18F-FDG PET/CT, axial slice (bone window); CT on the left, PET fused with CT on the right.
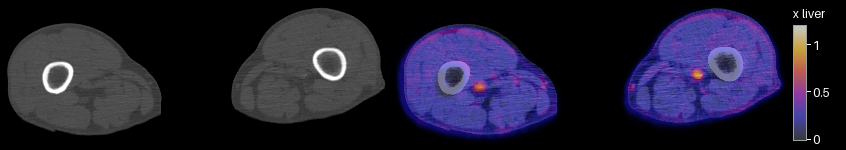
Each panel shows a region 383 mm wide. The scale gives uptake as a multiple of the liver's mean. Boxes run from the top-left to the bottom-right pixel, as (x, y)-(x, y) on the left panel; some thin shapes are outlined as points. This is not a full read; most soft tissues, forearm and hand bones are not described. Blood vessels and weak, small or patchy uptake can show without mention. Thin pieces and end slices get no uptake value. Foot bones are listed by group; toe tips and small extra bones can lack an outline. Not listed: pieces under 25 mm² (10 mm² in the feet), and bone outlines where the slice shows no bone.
Thighs.
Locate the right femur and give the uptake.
At (41, 61)-(73, 94); mean uptake 0.1 times the liver's.
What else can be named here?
Left femur: (312, 46)-(346, 81); mean uptake 0.1 times the liver's